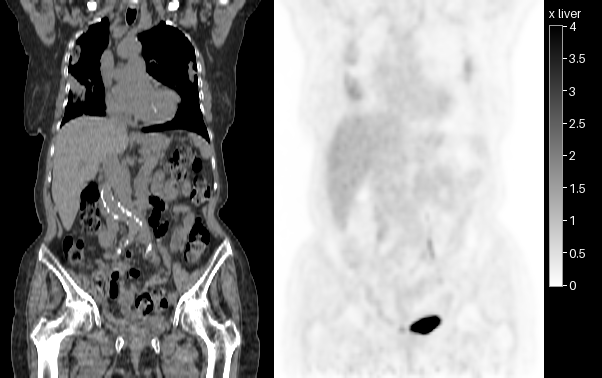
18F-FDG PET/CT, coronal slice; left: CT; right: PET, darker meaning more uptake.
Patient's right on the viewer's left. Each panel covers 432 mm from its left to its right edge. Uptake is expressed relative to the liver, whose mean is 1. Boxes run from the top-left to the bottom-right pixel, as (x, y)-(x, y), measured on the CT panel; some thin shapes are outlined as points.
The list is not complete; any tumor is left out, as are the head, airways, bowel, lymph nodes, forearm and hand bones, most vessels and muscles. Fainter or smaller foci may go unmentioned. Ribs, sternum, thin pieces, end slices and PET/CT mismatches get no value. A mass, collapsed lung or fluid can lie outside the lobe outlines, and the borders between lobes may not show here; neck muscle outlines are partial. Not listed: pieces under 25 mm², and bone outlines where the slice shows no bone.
The plane lies in the middle of the trunk.
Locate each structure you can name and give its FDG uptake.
[{"structure": "urinary bladder", "location": "(114, 319)-(158, 333)", "uptake": "peak above 4 times the liver's mean, the top of the scale"}, {"structure": "liver", "location": "(51, 116)-(127, 230)", "uptake": "here 1.0 times the whole liver's mean"}, {"structure": "left lower lobe", "location": "(162, 103)-(207, 133) and (146, 125)-(155, 130)", "uptake": "mean uptake 0.2 times the liver's"}, {"structure": "left upper lobe", "location": "(141, 22)-(199, 108)", "uptake": "mean uptake 0.2 times the liver's"}, {"structure": "pancreas", "location": "(142, 153)-(163, 171)", "uptake": "mean uptake 0.6 times the liver's"}, {"structure": "spleen", "location": "(189, 134)-(210, 158)", "uptake": "mean uptake 0.5 times the liver's"}, {"structure": "stomach", "location": "(135, 134)-(169, 152)", "uptake": "mean uptake 0.7 times the liver's"}, {"structure": "myocardium", "location": "outline (153, 87) (168, 87) (169, 91) (173, 91) (176, 94) (178, 100) (176, 115) (171, 121) (165, 121) (164, 124) (142, 124) (141, 121) (138, 121) (138, 119) (164, 119) (170, 111) (172, 105) (170, 97) (166, 93) (160, 93) (159, 90) (153, 90)"}, {"structure": "left atrium", "location": "(114, 81)-(150, 115)", "uptake": "mean uptake 0.7 times the liver's"}, {"structure": "right atrium", "location": "(106, 94)-(123, 118)", "uptake": "mean uptake 0.7 times the liver's"}, {"structure": "left ventricle", "location": "(139, 91)-(171, 118)", "uptake": "mean uptake 0.7 times the liver's"}, {"structure": "aorta", "location": "outline (102, 187) (106, 187) (107, 191) (111, 191) (113, 199) (117, 200) (124, 211) (130, 212) (130, 215) (137, 219) (139, 227) (129, 227) (126, 215) (121, 215) (120, 211) (111, 211) (108, 208) (105, 200) (101, 199) and (118, 37)-(141, 55) and (120, 172)-(124, 177)", "uptake": "mean uptake 0.7 times the liver's"}, {"structure": "left iliac artery", "location": "(147, 244)-(159, 261)"}, {"structure": "left external iliac artery", "location": "(173, 291)-(177, 296)"}, {"structure": "right iliac artery", "location": "outline (130, 231) (135, 231) (131, 237) (131, 240) (129, 240) (128, 243) (122, 247) (118, 258) (112, 258) (113, 253) (118, 249) (118, 247) (121, 246) (121, 244) (124, 243)"}, {"structure": "right external iliac artery", "location": "(92, 291)-(96, 293)"}, {"structure": "left iliac vein", "location": "(137, 231)-(149, 243)"}, {"structure": "left external iliac or femoral vein", "location": "(169, 294)-(176, 302)"}, {"structure": "right external iliac vein", "location": "(95, 297)-(100, 302)"}, {"structure": "inferior vena cava", "location": "(101, 153)-(130, 199) and (109, 116)-(124, 130)", "uptake": "mean uptake 0.8 times the liver's"}, {"structure": "portal and splenic vein", "location": "(139, 159)-(143, 161)"}, {"structure": "pulmonary artery", "location": "(113, 59)-(143, 77)", "uptake": "mean uptake 0.7 times the liver's"}, {"structure": "left gluteus medius", "location": "(221, 256)-(237, 315)", "uptake": "mean uptake 0.3 times the liver's"}, {"structure": "right gluteus medius", "location": "(28, 266)-(47, 321)", "uptake": "mean uptake 0.3 times the liver's"}, {"structure": "left gluteus minimus", "location": "(209, 275)-(221, 318)", "uptake": "mean uptake 0.2 times the liver's"}, {"structure": "right gluteus minimus", "location": "(45, 269)-(62, 315)", "uptake": "mean uptake 0.4 times the liver's"}, {"structure": "left iliopsoas", "location": "(172, 256)-(211, 293) and (204, 347)-(207, 355)", "uptake": "mean uptake 0.3 times the liver's"}, {"structure": "right iliopsoas", "location": "(65, 269)-(92, 296) and (59, 341)-(69, 352)", "uptake": "mean uptake 0.4 times the liver's"}, {"structure": "left ilium and acetabulum", "location": "outline (224, 241) (228, 241) (231, 252) (218, 266) (213, 277) (210, 278) (205, 294) (207, 305) (205, 308) (192, 305) (191, 308) (184, 312) (184, 315) (179, 316) (177, 324) (172, 324) (175, 309) (181, 297) (184, 294) (188, 294) (191, 287) (208, 271) (217, 250)", "uptake": "mean uptake 0.4 times the liver's"}, {"structure": "left inferior pubic (ischiopubic) ramus", "location": "(150, 337)-(159, 352)"}, {"structure": "right ilium and acetabulum", "location": "outline (42, 244) (47, 252) (58, 262) (60, 268) (72, 278) (76, 286) (80, 287) (84, 294) (88, 294) (91, 297) (97, 306) (100, 324) (96, 324) (93, 316) (88, 315) (87, 311) (81, 311) (80, 308) (70, 308) (69, 305) (66, 305) (67, 291) (62, 281) (56, 272) (52, 268) (48, 268) (45, 262) (39, 258)", "uptake": "mean uptake 0.5 times the liver's"}, {"structure": "right inferior pubic (ischiopubic) ramus", "location": "(116, 337)-(123, 352)"}, {"structure": "left clavicle", "location": "(169, 0)-(178, 8)"}, {"structure": "right clavicle", "location": "(88, 3)-(95, 8)"}, {"structure": "left femur", "location": "(181, 306)-(239, 377)", "uptake": "mean uptake 0.2 times the liver's"}, {"structure": "right femur", "location": "(32, 306)-(91, 377)", "uptake": "mean uptake 0.3 times the liver's"}, {"structure": "left humerus", "location": "(221, 0)-(226, 5)"}, {"structure": "right ribs", "location": "(90, 19)-(100, 24) and (76, 31)-(81, 36) and (69, 41)-(72, 49) and (65, 53)-(69, 61) and (65, 69)-(66, 77) and (65, 84)-(68, 93) and (63, 100)-(66, 108) and (57, 122)-(60, 130) and (51, 147)-(53, 155) and (48, 175)-(50, 180)"}, {"structure": "left ribs", "location": "(166, 19)-(174, 24) and (185, 34)-(190, 40) and (195, 50)-(198, 55) and (197, 62)-(200, 71) and (198, 78)-(201, 86) and (199, 91)-(202, 99) and (200, 106)-(204, 115) and (208, 128)-(211, 140) and (212, 159)-(214, 168) and (214, 181)-(216, 190)"}]
Increased uptake in or close to the urinary bladder lies at (135, 316)-(166, 333); peak above 4 times the liver's mean, the top of the scale.
There is a focus of increased uptake in the chest, right of the midline (peak uptake 1.5 times the liver's mean), at (76, 87)-(83, 96).